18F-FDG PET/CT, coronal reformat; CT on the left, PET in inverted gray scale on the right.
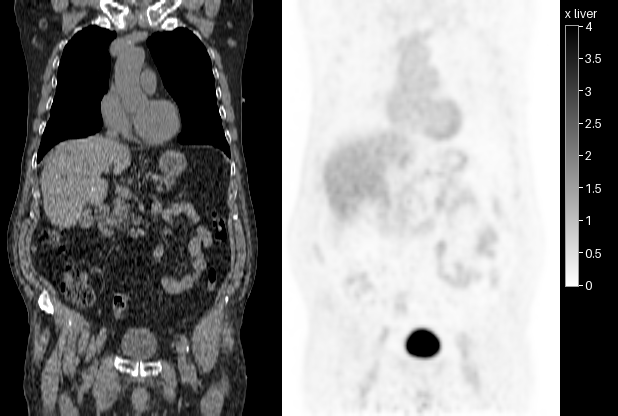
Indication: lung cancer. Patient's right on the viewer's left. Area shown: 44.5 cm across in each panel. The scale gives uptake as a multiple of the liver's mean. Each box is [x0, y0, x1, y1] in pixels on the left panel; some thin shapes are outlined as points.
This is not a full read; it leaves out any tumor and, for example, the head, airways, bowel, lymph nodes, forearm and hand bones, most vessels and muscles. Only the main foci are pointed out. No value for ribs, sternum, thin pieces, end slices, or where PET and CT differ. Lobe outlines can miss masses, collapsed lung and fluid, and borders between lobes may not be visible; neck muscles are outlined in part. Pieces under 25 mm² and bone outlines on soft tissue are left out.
The plane lies in the middle of the trunk.
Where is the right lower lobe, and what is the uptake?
Outline 72,128 98,128 98,130 95,130 94,133 89,133 88,137 69,137 68,140 59,140 58,143 53,143 37,162 37,153 39,152 42,138 49,138 50,134 56,134 57,131 71,131; mean uptake 0.3 times the liver's.
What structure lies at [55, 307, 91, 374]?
Right iliopsoas, mean uptake 0.3 times the liver's.
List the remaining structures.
Myocardium: outline 149,100 169,100 170,103 175,103 180,116 180,127 175,137 167,140 166,143 157,143 156,146 140,140 137,137 135,125 143,134 148,134 149,138 161,138 162,134 166,134 172,127 173,119 169,108 166,108 165,105 152,105; mean uptake 0.8 times the liver's
Left ventricle: [135, 103, 172, 137]; mean uptake 0.7 times the liver's
Left external iliac or femoral artery: [181, 335, 188, 352]
Aorta: [116, 47, 145, 108]; mean uptake 0.7 times the liver's
Liver: [40, 134, 129, 227]; mean uptake on this slice 1.0 times the whole liver's mean
Pancreas: [112, 194, 137, 230] and [146, 172, 175, 187]; mean uptake 0.6 times the liver's
Pulmonary artery: [140, 72, 156, 93]; mean uptake 0.7 times the liver's
Right ilium: [39, 291, 52, 312]; mean uptake 0.4 times the liver's
Left lower lobe: [179, 119, 229, 155]; mean uptake 0.1 times the liver's
Left upper lobe: [147, 28, 219, 130]; mean uptake 0.2 times the liver's
Right pubic bone: [115, 357, 137, 374]; mean uptake 0.4 times the liver's
Left ribs: [169, 19, 180, 27] and [195, 31, 201, 37] and [208, 50, 213, 58] and [213, 69, 218, 77] and [216, 88, 220, 96] and [219, 106, 224, 118] and [225, 131, 230, 143] and [231, 163, 235, 174]
Stomach: [159, 150, 186, 177]; mean uptake 0.5 times the liver's
Gallbladder: [79, 206, 93, 227]; mean uptake 0.3 times the liver's
Right atrium: [99, 88, 130, 137]; mean uptake 0.7 times the liver's
Left external iliac or femoral vein: [176, 344, 188, 374]; mean uptake 0.6 times the liver's
Inferior vena cava: [106, 131, 118, 140]
Left pubic bone: [140, 363, 161, 377]; mean uptake 0.3 times the liver's
Left femoral artery: [189, 363, 195, 374]
Right clavicle: [100, 0, 128, 27]; mean uptake 0.4 times the liver's
Right upper lobe: [57, 25, 115, 83]; mean uptake 0.2 times the liver's
Urinary bladder: [121, 328, 156, 359]; peak above 4 times the liver's mean, the top of the scale
Right middle lobe: [42, 84, 107, 137]; mean uptake 0.2 times the liver's
Right femoral vein: [91, 363, 96, 371]
Portal and splenic vein: [114, 185, 129, 196] and [157, 185, 162, 193] and [105, 169, 109, 174]
Right ribs: [92, 19, 107, 24] and [75, 28, 79, 33] and [60, 41, 66, 46] and [53, 59, 58, 68] and [52, 78, 55, 87] and [46, 97, 52, 108] and [39, 122, 44, 133] and [32, 153, 36, 168] and [32, 188, 35, 196]
Left clavicle: [147, 0, 180, 24]; mean uptake 0.3 times the liver's
Left iliopsoas: [192, 303, 221, 371]; mean uptake 0.2 times the liver's
Right external iliac artery: [100, 328, 104, 334]
Right external iliac or femoral vein: [95, 335, 105, 352]